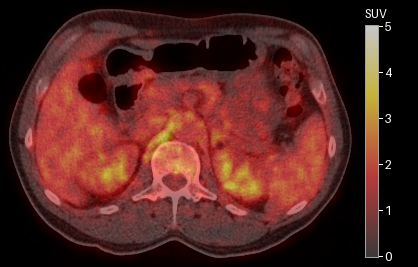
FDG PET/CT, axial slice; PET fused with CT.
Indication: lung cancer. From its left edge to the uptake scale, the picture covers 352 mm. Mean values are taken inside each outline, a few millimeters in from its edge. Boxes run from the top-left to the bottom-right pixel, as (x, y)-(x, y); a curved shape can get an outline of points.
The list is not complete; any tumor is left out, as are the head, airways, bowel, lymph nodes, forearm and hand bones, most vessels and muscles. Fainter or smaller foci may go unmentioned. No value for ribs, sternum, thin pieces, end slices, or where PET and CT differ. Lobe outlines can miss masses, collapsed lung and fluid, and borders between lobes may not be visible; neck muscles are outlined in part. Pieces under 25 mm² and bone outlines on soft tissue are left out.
Abdominal level.
[{"structure": "left adrenal gland", "location": "(213, 128)-(224, 141)"}, {"structure": "right adrenal gland", "location": "(127, 136)-(143, 141)"}, {"structure": "gallbladder", "location": "(80, 62)-(89, 76)"}, {"structure": "left kidney", "location": "(217, 153)-(259, 198)", "uptake": "SUVmean about 2.7"}, {"structure": "right kidney", "location": "(77, 145)-(138, 190)", "uptake": "SUVmean about 2.3"}, {"structure": "liver", "location": "(36, 34)-(116, 204) and (133, 39)-(167, 49)", "uptake": "SUVmean about 1.9"}, {"structure": "pancreas", "location": "(144, 76)-(229, 130)", "uptake": "SUVmean about 1.5"}, {"structure": "spleen", "location": "(259, 113)-(326, 212)", "uptake": "SUVmean about 1.9"}, {"structure": "stomach", "location": "(105, 34)-(281, 140)", "uptake": "SUVmean about 0.6"}, {"structure": "aorta", "location": "(171, 113)-(203, 140)", "uptake": "SUVmean about 1.9"}, {"structure": "inferior vena cava", "location": "(130, 111)-(166, 138)", "uptake": "SUVmean about 1.9"}, {"structure": "left deep back muscles", "location": "(180, 202)-(258, 243)", "uptake": "SUVmean about 0.6"}, {"structure": "right deep back muscles", "location": "(85, 202)-(169, 238)", "uptake": "SUVmean about 0.6"}, {"structure": "right psoas", "location": "(139, 164)-(146, 180)"}, {"structure": "vertebra", "location": "outline (171, 141) (183, 142) (195, 150) (199, 161) (198, 183) (215, 194) (213, 200) (207, 196) (193, 200) (190, 196) (180, 195) (176, 199) (175, 221) (172, 196) (157, 195) (155, 200) (144, 196) (133, 200) (134, 194) (153, 184) (151, 157) (154, 151) (160, 144)", "uptake": "SUVmean about 2.1"}, {"structure": "right ribs", "location": "(37, 81)-(46, 94) and (25, 128)-(30, 146) and (45, 190)-(58, 203) and (99, 205)-(116, 213)"}, {"structure": "left ribs", "location": "(313, 85)-(324, 101) and (328, 136)-(335, 155) and (288, 201)-(306, 213) and (227, 205)-(246, 213)"}]